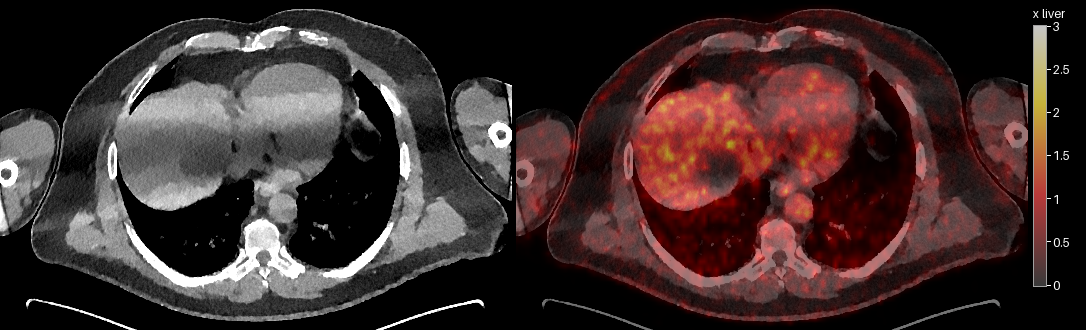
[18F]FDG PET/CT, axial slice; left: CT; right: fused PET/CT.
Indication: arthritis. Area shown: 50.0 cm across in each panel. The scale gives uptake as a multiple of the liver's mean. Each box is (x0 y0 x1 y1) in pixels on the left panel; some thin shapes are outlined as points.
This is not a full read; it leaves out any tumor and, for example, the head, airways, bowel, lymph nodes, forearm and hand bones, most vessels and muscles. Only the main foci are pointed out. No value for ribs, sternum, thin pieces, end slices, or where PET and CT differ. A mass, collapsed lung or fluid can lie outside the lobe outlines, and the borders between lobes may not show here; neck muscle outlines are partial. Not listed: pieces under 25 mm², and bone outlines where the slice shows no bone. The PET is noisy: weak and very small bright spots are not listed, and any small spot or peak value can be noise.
Lower chest and upper abdomen.
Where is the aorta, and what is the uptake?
At (269 193 297 223); about 1.1 x liver.
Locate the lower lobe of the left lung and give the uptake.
At (290 130 400 268); about 0.4 x liver.
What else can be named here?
Left atrium: (272 156 294 183)
Liver: (120 153 220 209) and (132 81 231 135) and (219 142 229 160) and (241 126 260 134); mean uptake on this slice 1.1 times the whole liver's mean
Vertebrae (parts of two levels): (230 219 298 280) and (261 270 269 278); about 0.7 x liver
Lower lobe of the right lung: (116 173 254 277); about 0.4 x liver
Right ribs: (127 68 153 104) and (107 144 116 180) and outline 129,228 155,258 188,278 200,278 223,270 237,261 242,250 245,257 222,280 183,286 166,277 143,257 127,232
Left ribs: (381 87 399 116) and (400 145 408 181) and outline 389,225 387,237 373,257 347,277 300,272 280,252 282,247 290,258 309,270 342,270 368,250
Heart muscle: outline 317,73 333,76 339,82 344,103 333,152 319,169 303,172 298,167 314,160 326,138 329,114 334,104 331,85 314,84 300,94 297,101 299,115 283,136 279,149 274,143 274,130 288,109 292,88; about 0.7 x liver
Right humerus: (0 160 17 186); about 0.3 x liver
Right ventricle: (240 64 319 132); about 0.7 x liver
Middle lobe of the right lung: outline 172,60 175,60 171,66 171,76 166,80 165,85 150,89 133,103 150,78
Upper lobe of the left lung: (353 70 395 134); about 0.2 x liver
Right atrium: (231 111 267 163); about 0.8 x liver
Sternum: (242 34 268 51)
Left paraspinal muscles: (269 271 316 293); about 0.4 x liver
IVC: (227 156 255 178); about 1.1 x liver
Left humerus: (490 121 511 146); about 0.4 x liver
Right paraspinal muscles: (218 273 260 298); about 0.4 x liver
Left ventricle: (280 84 333 166); about 0.9 x liver